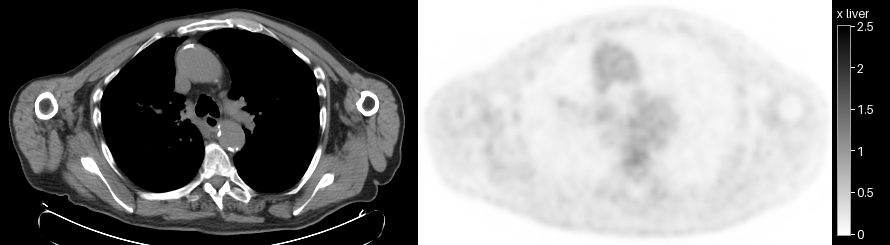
18F-FDG PET/CT, axial slice; CT on the left, PET in inverted gray scale on the right.
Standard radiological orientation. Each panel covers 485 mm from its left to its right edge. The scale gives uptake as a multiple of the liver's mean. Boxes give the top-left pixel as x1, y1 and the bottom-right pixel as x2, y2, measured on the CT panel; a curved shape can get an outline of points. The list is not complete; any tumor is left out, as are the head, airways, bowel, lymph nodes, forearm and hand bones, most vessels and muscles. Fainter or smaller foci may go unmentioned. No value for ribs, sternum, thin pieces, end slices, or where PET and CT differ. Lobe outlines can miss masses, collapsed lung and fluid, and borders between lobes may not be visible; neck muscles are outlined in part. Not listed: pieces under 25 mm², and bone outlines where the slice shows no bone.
Thoracic level.
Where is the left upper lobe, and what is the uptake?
At x1=201 y1=29 x2=318 y2=151; mean uptake 0.1 times the liver's.
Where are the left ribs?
At x1=256 y1=26 x2=276 y2=38 and x1=293 y1=49 x2=309 y2=63 and x1=315 y1=69 x2=324 y2=79 and x1=318 y1=86 x2=325 y2=97 and x1=319 y1=108 x2=325 y2=129 and outline 318,150 320,152 317,162 309,176 297,191 293,190 286,194 299,186 and x1=230 y1=170 x2=249 y2=191.
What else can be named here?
Right scapula: outline 83,156 89,156 93,159 113,193 130,206 131,210 120,204 105,182 83,165 81,160
Pulmonary artery: x1=228 y1=105 x2=237 y2=115
Left scapula: outline 327,172 332,173 332,180 328,184 318,188 312,199 297,213 294,213 308,199 308,195 314,191 322,176
Left humerus: x1=357 y1=90 x2=378 y2=115; mean uptake 0.1 times the liver's
Right humerus: x1=35 y1=91 x2=57 y2=118; mean uptake 0.3 times the liver's
Right upper lobe: x1=101 y1=38 x2=199 y2=143; mean uptake 0.2 times the liver's
Right deep back muscles: x1=181 y1=193 x2=213 y2=212; mean uptake 0.3 times the liver's
Left lower lobe: x1=234 y1=145 x2=313 y2=190; mean uptake 0.2 times the liver's
Left deep back muscles: x1=223 y1=197 x2=251 y2=213; mean uptake 0.4 times the liver's
Vertebrae (parts of two levels): x1=204 y1=145 x2=232 y2=177 and x1=219 y1=183 x2=249 y2=202 and x1=205 y1=184 x2=214 y2=191 and x1=205 y1=187 x2=223 y2=207; mean uptake 0.8 times the liver's
Right lower lobe: x1=109 y1=134 x2=202 y2=190; mean uptake 0.2 times the liver's
Aorta: x1=177 y1=47 x2=220 y2=81 and x1=218 y1=120 x2=245 y2=149; mean uptake 0.6 times the liver's
Sternum: x1=179 y1=20 x2=232 y2=33
Right ribs: x1=134 y1=36 x2=158 y2=55 and x1=105 y1=71 x2=118 y2=83 and x1=93 y1=90 x2=101 y2=102 and x1=94 y1=110 x2=100 y2=127 and x1=102 y1=144 x2=119 y2=175 and outline 200,177 202,177 202,180 187,194 163,199 146,196 147,194 164,194 181,189